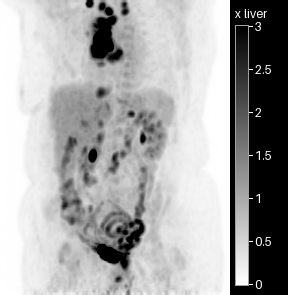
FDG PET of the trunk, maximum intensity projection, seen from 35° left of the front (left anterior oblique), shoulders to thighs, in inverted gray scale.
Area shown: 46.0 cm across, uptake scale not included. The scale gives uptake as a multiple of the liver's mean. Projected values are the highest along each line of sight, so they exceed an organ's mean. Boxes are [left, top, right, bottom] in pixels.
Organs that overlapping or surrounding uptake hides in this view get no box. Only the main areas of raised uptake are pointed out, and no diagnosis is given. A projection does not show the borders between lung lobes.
Liver [49, 84, 151, 185]: projected value about 1.2 x the liver's mean. The spleen is at [133, 88, 175, 133], projected value about 0.9 x the liver's mean. Left kidney [129, 102, 168, 163]: peak above 3 times the liver's mean, the top of the scale. Right kidney, [74, 127, 107, 175], peak above 3 times the liver's mean, the top of the scale. Urinary bladder, [91, 242, 136, 270], peak above 3 times the liver's mean, the top of the scale.
An area of increased uptake lies in the chest, covering [88, 0, 124, 67]; peak above 3 times the liver's mean, the top of the scale. There is a focus of increased uptake in the lower neck or upper chest, left of the midline (peak above 3 times the liver's mean, the top of the scale), at [119, 0, 130, 15]. Focal uptake in the lower chest or upper abdomen, right of the midline, at [96, 87, 110, 98]: peak uptake 2.8 times the liver's mean.
Further increased uptake at [108, 152, 119, 173], [104, 222, 115, 238], [61, 197, 69, 210] and [82, 172, 89, 183] (highest among them: peak uptake 2.8 times the liver's mean) lies outside the named organs, though on this projection it may overlap them. There is also increased uptake at [124, 217, 145, 248] and [64, 137, 77, 150] on this projection (highest among them: peak above 3 times the liver's mean, the top of the scale).